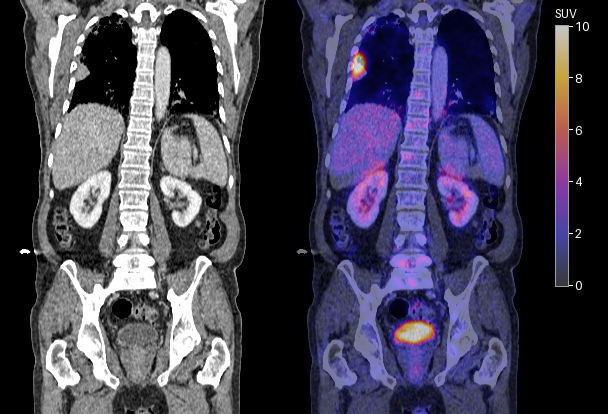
FDG PET/CT, coronal reformat; CT on the left, PET fused with CT on the right.
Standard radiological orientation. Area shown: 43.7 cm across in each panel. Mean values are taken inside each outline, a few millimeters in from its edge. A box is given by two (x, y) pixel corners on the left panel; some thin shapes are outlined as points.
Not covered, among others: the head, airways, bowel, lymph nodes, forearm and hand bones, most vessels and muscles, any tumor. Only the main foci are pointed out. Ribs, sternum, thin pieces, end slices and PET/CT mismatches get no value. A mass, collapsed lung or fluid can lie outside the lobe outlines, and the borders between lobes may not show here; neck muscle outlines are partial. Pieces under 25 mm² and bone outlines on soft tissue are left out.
The plane lies in the back part of the trunk.
| Structure | Location | Uptake |
|---|---|---|
| urinary bladder | (117, 324)-(134, 344) and (142, 328)-(156, 342) | peak above SUV 10, the top of the scale |
| left kidney | (160, 176)-(200, 226) | SUVmean 3.5 |
| right kidney | (70, 170)-(111, 228) | SUVmean 3.5 |
| liver | (51, 105)-(123, 188) | SUVmean 2.7 |
| left lower lobe | (171, 69)-(218, 111) and (174, 92)-(179, 98) | SUVmean 0.9 |
| right lower lobe | (73, 60)-(135, 115) and (97, 92)-(112, 106) | SUVmean 1.1 |
| left upper lobe | (161, 9)-(216, 81) | SUVmean 0.8 |
| right upper lobe | (83, 13)-(135, 72) | SUVmean 1.0 |
| spleen | (161, 114)-(226, 186) | SUVmean 2.3 |
| aorta | (154, 47)-(170, 123) | SUVmean 2.2 |
| portal and splenic vein | (193, 152)-(196, 156) | - |
| left deep back muscles | (151, 0)-(163, 5) | - |
| right deep back muscles | (126, 0)-(139, 8) | - |
| left gluteus medius | (200, 268)-(231, 334) | SUVmean 0.7 |
| right gluteus medius | (40, 272)-(72, 344) | SUVmean 0.8 |
| left gluteus minimus | (191, 294)-(207, 336) | SUVmean 0.7 |
| right gluteus minimus | (65, 298)-(81, 340) | SUVmean 0.6 |
| left psoas | (150, 191)-(168, 259) | SUVmean 0.8 |
| left iliopsoas | (171, 266)-(194, 293) | SUVmean 0.8 |
| right psoas | (100, 189)-(117, 254) | SUVmean 0.8 |
| right iliopsoas | (77, 268)-(96, 291) | SUVmean 0.7 |
| left ilium and acetabulum | (168, 257)-(210, 366) | SUVmean 1.4 |
| left inferior pubic (ischiopubic) ramus and ischium | (157, 371)-(168, 385) | SUVmean 1.2 |
| right ilium, acetabulum and ischium | outline (65, 260) (73, 262) (76, 278) (85, 292) (92, 294) (96, 285) (97, 297) (101, 302) (97, 313) (97, 323) (104, 345) (104, 362) (108, 372) (118, 378) (118, 385) (115, 389) (108, 385) (103, 377) (95, 376) (93, 362) (77, 346) (77, 337) (79, 336) (83, 314) (82, 303) (71, 279) (65, 270) (60, 267) (60, 264) | SUVmean 1.2 |
| sacrum | (97, 272)-(154, 301) | SUVmean 2.1 |
| left femur | (197, 337)-(229, 387) and (185, 337)-(198, 349) | SUVmean 1.0 |
| right femur | (46, 339)-(78, 389) | SUVmean 1.0 |
| left humerus | (233, 0)-(245, 5) | - |
| left scapula | outline (217, 0) (231, 0) (236, 7) (233, 13) (235, 22) (233, 55) (238, 71) (237, 89) (235, 91) (232, 49) (226, 35) (224, 22) (218, 14) (209, 12) (206, 8) (207, 2) (216, 2) | SUVmean 1.0 |
| right scapula | outline (60, 13) (74, 15) (74, 18) (67, 21) (62, 28) (53, 69) (50, 95) (49, 75) (51, 72) (51, 60) (49, 57) (49, 43) (51, 37) (57, 35) (58, 15) | SUVmean 0.9 |
| vertebrae (parts of 16 levels) | (135, 4)-(155, 12) and (150, 11)-(157, 21) and (132, 13)-(140, 21) and (136, 28)-(155, 42) and (138, 43)-(155, 57) and (136, 58)-(153, 70) and (135, 73)-(151, 85) and (132, 86)-(151, 100) and (131, 101)-(151, 115) and (128, 116)-(151, 132) and (124, 133)-(150, 149) and (121, 150)-(149, 168) and (119, 170)-(150, 188) and (119, 191)-(148, 209) and (121, 212)-(147, 229) and (118, 234)-(127, 244) and (133, 234)-(148, 244) and (131, 245)-(143, 250) and (113, 255)-(153, 271) | SUVmean 2.3 away from the focus |
| right ribs | (118, 9)-(127, 16) and (85, 17)-(95, 29) and (132, 26)-(136, 35) and (77, 36)-(82, 42) and (74, 47)-(79, 55) and (70, 62)-(75, 72) and (68, 79)-(73, 93) and (62, 101)-(67, 113) and (55, 124)-(59, 138) and (48, 154)-(51, 166) and (49, 189)-(52, 196) | - |
| left ribs | (163, 6)-(173, 14) and (195, 11)-(205, 21) and (156, 26)-(159, 35) and (209, 32)-(214, 38) and (213, 47)-(218, 55) and (217, 64)-(222, 74) and (218, 84)-(223, 96) and (220, 107)-(224, 123) and (224, 137)-(228, 151) and (229, 176)-(232, 186) | - |
On PET there is increased uptake at (116, 320)-(157, 344), in or next to the urinary bladder (peak above SUV 10, the top of the scale). On PET there is increased uptake at (167, 170)-(182, 181), (176, 202)-(190, 222) and (185, 189)-(193, 198), in or next to the left kidney (highest among them: peak SUV 5.5 in this picture). On PET there is increased uptake at (79, 161)-(106, 199) and (79, 202)-(91, 214), in or next to the right kidney (brightest of these: peak SUV 5.3 in this picture).
A focus of increased uptake lies in the chest, right of the midline, next to the right upper lobe and the right lower lobe, at (73, 51)-(89, 80); peak above SUV 10, the top of the scale. There is a focus of increased uptake in the spine (peak SUV 4.2 in this picture), at (122, 262)-(130, 265).